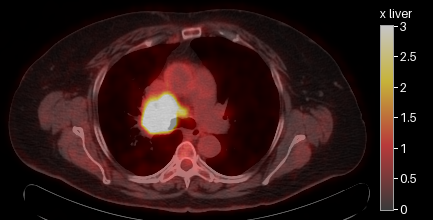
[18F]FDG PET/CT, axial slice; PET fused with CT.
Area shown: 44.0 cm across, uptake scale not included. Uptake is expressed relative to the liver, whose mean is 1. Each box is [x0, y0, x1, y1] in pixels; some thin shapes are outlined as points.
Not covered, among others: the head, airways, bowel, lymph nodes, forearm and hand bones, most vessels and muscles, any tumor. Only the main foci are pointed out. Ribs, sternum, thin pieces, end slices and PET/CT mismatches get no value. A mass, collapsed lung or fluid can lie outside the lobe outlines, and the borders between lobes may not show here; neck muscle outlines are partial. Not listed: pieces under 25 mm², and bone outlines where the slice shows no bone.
Chest.
Outlined structures:
Left lower lobe: [206, 135, 269, 175] and [218, 135, 226, 149]; mean uptake 0.2 times the liver's
Right lower lobe: outline 177,131 180,132 181,139 173,150 170,159 152,173 145,175 136,173 153,168 167,154 176,140 174,133
Left upper lobe: [191, 39, 278, 141]; mean uptake 0.2 times the liver's
Right upper lobe: [99, 45, 175, 171]; mean uptake 0.2 times the liver's
Aorta: [164, 63, 191, 91] and [197, 135, 221, 157]; mean uptake 0.8 times the liver's
Pulmonary artery: [190, 71, 226, 131]; mean uptake 0.7 times the liver's
Left deep back muscles: [191, 178, 217, 191]
Right deep back muscles: [158, 177, 183, 190]
Left scapula: [263, 135, 304, 184]
Right scapula: outline 73,127 80,127 82,129 85,148 101,166 109,183 103,181 102,171 88,156 84,149 82,139 73,131
Sternum: [182, 27, 201, 39]
Vertebrae (parts of two levels): outline 183,142 192,145 196,155 195,163 209,175 210,181 197,174 176,174 166,181 160,180 176,164 176,149 and [184, 177, 189, 186]
Right ribs: [93, 69, 105, 95] and [95, 127, 108, 158] and outline 172,159 174,160 172,166 157,181 138,182 131,179 134,176 151,176 160,171
Left ribs: [272, 69, 282, 92] and [270, 120, 282, 151] and outline 200,159 221,175 227,177 249,176 237,182 215,181 200,164
Increased uptake in the chest, right of the midline, next to the right upper lobe covers [141, 91, 188, 134] (peak over 3 x liver, where the scale ends).